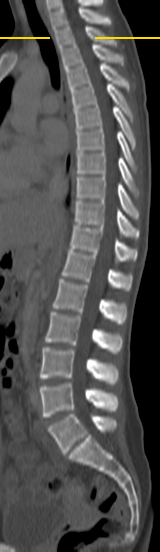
Sagittal CT along the spine; the yellow line, broken over the vertebra, marks the level of the next picture.
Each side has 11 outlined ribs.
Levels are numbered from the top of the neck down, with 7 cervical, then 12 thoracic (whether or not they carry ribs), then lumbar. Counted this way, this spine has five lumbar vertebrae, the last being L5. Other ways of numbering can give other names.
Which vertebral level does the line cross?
The slice is at T2.
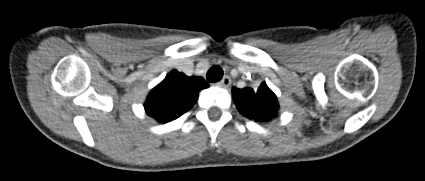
Transverse CT slice, soft-tissue window.
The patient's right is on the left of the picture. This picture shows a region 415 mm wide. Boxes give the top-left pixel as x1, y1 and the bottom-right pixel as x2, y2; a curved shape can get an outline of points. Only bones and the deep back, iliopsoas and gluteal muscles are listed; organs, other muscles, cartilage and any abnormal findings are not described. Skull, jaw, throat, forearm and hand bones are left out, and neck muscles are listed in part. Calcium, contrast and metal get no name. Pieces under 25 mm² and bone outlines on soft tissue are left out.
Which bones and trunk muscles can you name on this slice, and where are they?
Anatomy:
- T2 vertebra: x1=199 y1=87 x2=229 y2=108 and outline 196,115 206,116 212,123 220,120 222,116 229,115 231,117 220,127 214,140 212,140 209,129
- Part of T3: x1=182 y1=123 x2=194 y2=131 and x1=236 y1=124 x2=244 y2=131
- Left 1st rib: x1=265 y1=79 x2=280 y2=95
- Left 2nd rib: x1=281 y1=113 x2=291 y2=125
- Left 3rd rib: x1=246 y1=122 x2=263 y2=132
- Right 1st rib: x1=149 y1=73 x2=164 y2=88
- Right 2nd rib: x1=133 y1=104 x2=143 y2=117
- Right 3rd rib: x1=152 y1=114 x2=188 y2=132
- Left clavicle: x1=232 y1=44 x2=277 y2=70
- Right clavicle: x1=164 y1=39 x2=204 y2=57
- Left humerus: x1=335 y1=54 x2=377 y2=102
- Right humerus: x1=51 y1=55 x2=90 y2=97
- Left scapula: x1=345 y1=104 x2=374 y2=132 and x1=313 y1=74 x2=330 y2=111
- Right scapula: x1=72 y1=86 x2=112 y2=111 and x1=73 y1=116 x2=93 y2=145
- Left deep back muscles: x1=218 y1=126 x2=244 y2=148
- Right deep back muscles: x1=181 y1=126 x2=209 y2=148